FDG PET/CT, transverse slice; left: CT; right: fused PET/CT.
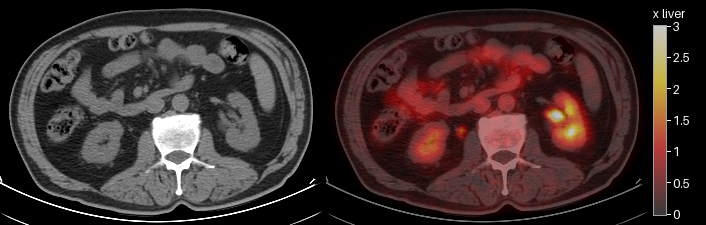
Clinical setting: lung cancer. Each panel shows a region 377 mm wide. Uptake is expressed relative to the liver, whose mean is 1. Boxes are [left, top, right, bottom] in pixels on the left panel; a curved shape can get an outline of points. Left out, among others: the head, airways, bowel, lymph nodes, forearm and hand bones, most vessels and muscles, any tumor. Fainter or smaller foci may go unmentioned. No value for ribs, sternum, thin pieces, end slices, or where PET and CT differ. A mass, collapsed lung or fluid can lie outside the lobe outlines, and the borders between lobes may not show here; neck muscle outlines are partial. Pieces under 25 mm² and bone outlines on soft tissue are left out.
Abdominal level.
On this slice:
- Left kidney: [225, 93, 259, 149]; mean uptake 1.5 times the liver's
- Right kidney: [81, 121, 123, 162]; mean uptake 1.0 times the liver's
- Spleen: [250, 54, 274, 108]
- Aorta: [172, 94, 189, 111]; mean uptake 0.8 times the liver's
- Inferior vena cava: [147, 99, 164, 112]
- Left deep back muscles: [183, 165, 251, 200]; mean uptake 0.3 times the liver's
- Right deep back muscles: [107, 172, 174, 203]; mean uptake 0.3 times the liver's
- Left psoas: [199, 132, 215, 158]; mean uptake 0.3 times the liver's
- Right psoas: [138, 134, 153, 163]; mean uptake 0.3 times the liver's
- Vertebra: [154, 116, 198, 156] and outline 163,158 176,165 193,158 213,167 190,162 188,167 180,171 179,187 181,193 177,194 176,171 167,168 164,163 155,166; mean uptake 0.7 times the liver's
Increased uptake in or close to the left kidney lies at [223, 110, 237, 121], [238, 126, 250, 137] and [241, 107, 245, 113]; highest among them: peak over 3 x liver, where the scale ends.